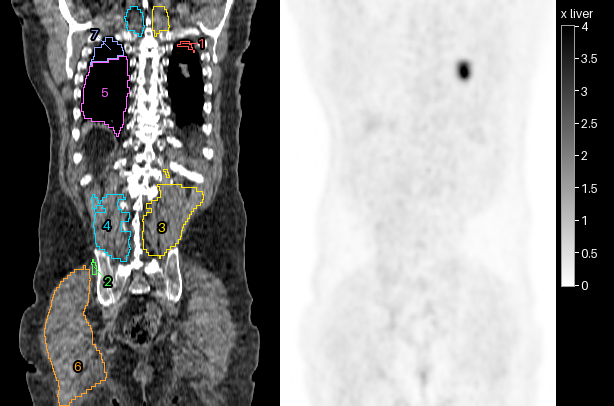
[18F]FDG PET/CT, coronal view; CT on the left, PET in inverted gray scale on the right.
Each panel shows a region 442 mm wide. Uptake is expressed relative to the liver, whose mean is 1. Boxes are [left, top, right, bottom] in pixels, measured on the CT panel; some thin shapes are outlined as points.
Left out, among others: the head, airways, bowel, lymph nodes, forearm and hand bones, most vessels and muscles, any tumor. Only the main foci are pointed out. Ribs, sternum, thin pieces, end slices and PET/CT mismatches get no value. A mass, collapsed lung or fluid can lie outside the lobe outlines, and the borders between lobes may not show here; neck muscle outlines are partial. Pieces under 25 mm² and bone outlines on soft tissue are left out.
The plane lies in the back part of the trunk.
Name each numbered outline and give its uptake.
1: left upper lobe
2: right gluteus medius
3: left deep back muscles, mean uptake 0.3 times the liver's
4: right deep back muscles, mean uptake 0.5 times the liver's
5: right lower lobe, mean uptake 0.3 times the liver's
6: right gluteus maximus, mean uptake 0.4 times the liver's
7: right upper lobe, mean uptake 0.3 times the liver's
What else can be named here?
Liver: [84, 128, 87, 130]
Left lower lobe: [168, 47, 203, 124]; mean uptake 0.4 times the liver's
Left gluteus maximus: [174, 262, 233, 393]; mean uptake 0.4 times the liver's
Left ilium: [165, 250, 181, 299]; mean uptake 0.4 times the liver's
Right ilium: [94, 250, 112, 305]; mean uptake 0.5 times the liver's
Sacrum: outline 135,259 138,259 141,264 138,265 138,268 129,269 129,274 121,287 120,296 115,302 112,302 111,287 115,283 116,272 118,269 129,269 and [145, 265, 168, 299] and [129, 278, 149, 293]; mean uptake 0.4 times the liver's
Left scapula: outline 227,0 231,0 230,8 217,37 214,47 216,61 213,61 213,37 209,36 208,33 203,33 198,22 202,22 203,27 208,28 209,31 217,28 225,15
Right scapula: outline 59,0 65,0 69,15 78,25 93,25 91,30 90,27 86,27 85,30 75,30 71,34 71,55 69,56 71,77 68,77 66,68 67,41 70,28 64,16 61,15; mean uptake 0.4 times the liver's
Vertebrae (parts of 17 levels): [143, 0, 147, 8] and [146, 16, 150, 24] and [144, 28, 152, 40] and [128, 31, 136, 40] and [160, 31, 168, 40] and [140, 37, 158, 49] and [133, 47, 164, 61] and [136, 59, 145, 71] and [152, 59, 162, 71] and [137, 72, 144, 83] and [151, 72, 159, 90] and [135, 87, 160, 108] and [134, 106, 163, 124] and [133, 125, 164, 143] and [133, 141, 139, 149] and [157, 141, 164, 149] and [138, 144, 153, 161] and [133, 156, 138, 165] and [158, 159, 163, 165] and [136, 162, 156, 177] and outline 133,166 135,166 137,183 142,184 143,178 146,178 147,186 153,187 150,196 148,193 137,193 136,196 133,196 134,181 128,180 127,174 120,174 120,172 131,172 and [157, 172, 161, 180] and [126, 181, 132, 196] and [150, 187, 156, 199] and [133, 197, 142, 208] and [120, 203, 124, 208] and [133, 212, 139, 227] and [134, 228, 138, 243] and [134, 244, 141, 258]; mean uptake 0.5 times the liver's
Right ribs: [88, 34, 98, 43] and [116, 34, 127, 40] and [124, 44, 131, 49] and [82, 50, 90, 55] and [130, 56, 135, 65] and [78, 62, 85, 71] and [131, 72, 136, 80] and [75, 75, 81, 83] and [130, 84, 135, 96] and [74, 91, 80, 99] and [129, 103, 134, 111] and [74, 109, 79, 118] and [127, 119, 133, 127] and [72, 128, 77, 140] and [124, 141, 131, 146] and [74, 153, 80, 161] and [114, 159, 124, 168] and [81, 175, 89, 183]
Left ribs: [169, 28, 197, 40] and [198, 41, 205, 46] and [165, 47, 172, 49] and [201, 53, 208, 61] and [163, 59, 167, 65] and [203, 69, 211, 77] and [160, 72, 165, 80] and [204, 84, 211, 93] and [160, 87, 167, 96] and [161, 103, 169, 111] and [204, 103, 210, 111] and [163, 119, 173, 127] and [204, 125, 211, 133] and [168, 137, 180, 146] and [204, 147, 212, 158] and outline 171,162 175,162 176,166 182,166 187,172 196,172 197,175 201,175 200,183 197,183 196,180 192,180 191,177 187,177 186,174 179,174 178,171 173,171
Focal uptake in the left lung field, in or next to the left lower lobe, at [176, 59, 190, 80]: peak above 4 times the liver's mean, the top of the scale.